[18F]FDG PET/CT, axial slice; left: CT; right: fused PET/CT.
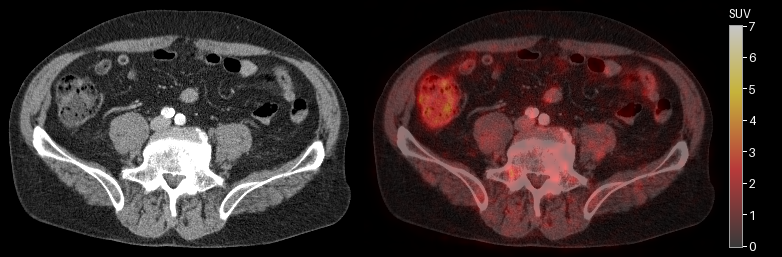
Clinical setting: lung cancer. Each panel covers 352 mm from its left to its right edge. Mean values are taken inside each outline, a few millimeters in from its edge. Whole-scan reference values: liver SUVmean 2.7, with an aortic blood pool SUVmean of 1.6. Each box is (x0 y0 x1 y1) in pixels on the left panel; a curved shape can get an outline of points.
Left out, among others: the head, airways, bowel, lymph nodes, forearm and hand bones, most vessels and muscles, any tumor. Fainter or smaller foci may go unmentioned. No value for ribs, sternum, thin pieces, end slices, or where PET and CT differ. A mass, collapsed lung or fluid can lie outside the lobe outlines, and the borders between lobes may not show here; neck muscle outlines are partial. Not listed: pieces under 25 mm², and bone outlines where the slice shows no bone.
Level of the iliac crests.
| Structure | Location | Uptake |
|---|---|---|
| left common iliac artery | (174 114 186 125) | - |
| right common iliac artery | (161 106 173 117) | - |
| right common iliac vein | (150 118 164 130) | - |
| left deep back muscles | (179 200 218 238) | SUVmean about 0.9 |
| right deep back muscles | (125 191 166 234) | SUVmean about 1.0 |
| left gluteus medius | (236 171 312 213) | SUVmean about 0.7 |
| right gluteus medius | (44 160 107 205) | SUVmean about 0.8 |
| left psoas | (213 125 249 162) | SUVmean about 1.1 |
| right psoas | (111 114 147 156) | SUVmean about 1.2 |
| left ilium | outline 316,140 320,140 324,151 317,167 253,188 233,206 226,219 221,218 219,208 231,189 244,183 263,182 287,171 | SUVmean about 0.8 |
| right ilium | outline 36,126 43,129 65,154 112,177 123,194 121,210 116,210 108,192 92,174 70,162 40,154 33,145 | SUVmean about 0.9 |
| vertebra | (122 129 221 216) | SUVmean about 1.5 |